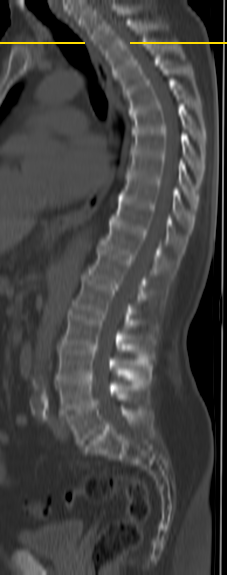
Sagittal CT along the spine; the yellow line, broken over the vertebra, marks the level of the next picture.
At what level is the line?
The line runs through the body of T2.
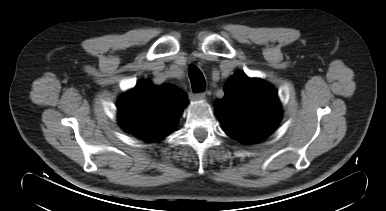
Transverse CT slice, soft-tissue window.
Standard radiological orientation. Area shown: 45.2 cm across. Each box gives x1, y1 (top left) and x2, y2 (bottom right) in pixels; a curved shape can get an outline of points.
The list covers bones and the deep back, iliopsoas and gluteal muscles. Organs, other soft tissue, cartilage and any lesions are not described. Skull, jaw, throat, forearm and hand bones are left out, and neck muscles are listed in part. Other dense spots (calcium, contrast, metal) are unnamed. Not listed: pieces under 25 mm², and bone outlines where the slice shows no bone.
The T2 vertebra is at x1=186 y1=101 x2=214 y2=126. Part of T3: outline 207,126 221,142 212,144 203,151 200,173 197,151 187,143 171,146 171,142 192,129 194,139 202,143 208,136. Left 1st rib: x1=244 y1=67 x2=263 y2=77. Left 2nd rib: x1=279 y1=88 x2=288 y2=103. Left 3rd rib: x1=275 y1=122 x2=289 y2=140 and x1=214 y1=123 x2=224 y2=135. Right 1st rib at x1=120 y1=78 x2=134 y2=90. Right 2nd rib at x1=104 y1=102 x2=116 y2=118. The right 3rd rib is at x1=117 y1=133 x2=144 y2=146 and x1=167 y1=127 x2=185 y2=142. Left clavicle at x1=202 y1=36 x2=236 y2=57. Right clavicle: x1=146 y1=37 x2=177 y2=59. Left scapula: outline 319,108 328,108 329,111 320,117 319,131 306,148 308,164 300,168 296,166 299,154 295,150 282,151 266,163 279,150 288,146 299,149 310,140 317,127. The right scapula is at outline 70,117 76,119 79,133 86,142 110,146 121,153 114,150 93,152 90,159 95,169 86,170 74,130 62,123 64,118. Left deep back muscles: x1=206 y1=146 x2=232 y2=168. Right deep back muscles: x1=164 y1=145 x2=196 y2=168.